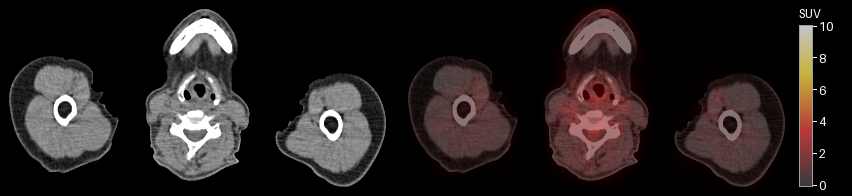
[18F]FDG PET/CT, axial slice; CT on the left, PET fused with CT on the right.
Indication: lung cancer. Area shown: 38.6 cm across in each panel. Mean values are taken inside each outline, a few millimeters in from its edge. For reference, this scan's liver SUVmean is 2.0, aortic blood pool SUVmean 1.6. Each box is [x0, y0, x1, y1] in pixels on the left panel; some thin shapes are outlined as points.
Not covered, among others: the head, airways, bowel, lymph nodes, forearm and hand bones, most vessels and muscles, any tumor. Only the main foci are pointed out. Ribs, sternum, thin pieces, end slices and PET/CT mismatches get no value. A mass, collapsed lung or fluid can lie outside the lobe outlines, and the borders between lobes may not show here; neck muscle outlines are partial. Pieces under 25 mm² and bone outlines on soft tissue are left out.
Level of the middle cervical spine.
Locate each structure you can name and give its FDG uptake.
| Structure | Location | Uptake |
|---|---|---|
| left humerus | [320, 110, 342, 140] | SUVmean 0.5 |
| right humerus | [54, 95, 75, 125] | SUVmean 0.6 |
| cervical vertebrae (parts of two levels) | [188, 111, 202, 116] and outline 177,114 187,117 191,124 198,124 205,116 213,116 207,123 209,127 218,124 219,135 206,139 188,159 188,144 181,136 171,132 171,125 182,123 | - |